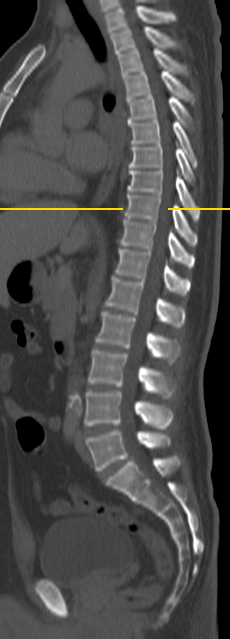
The yellow line on this side view shows where the following axial slice lies.
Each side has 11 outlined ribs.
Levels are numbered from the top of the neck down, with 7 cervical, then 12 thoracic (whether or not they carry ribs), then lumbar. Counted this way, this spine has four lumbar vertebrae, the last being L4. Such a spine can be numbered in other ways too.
The line runs through the body of T9.
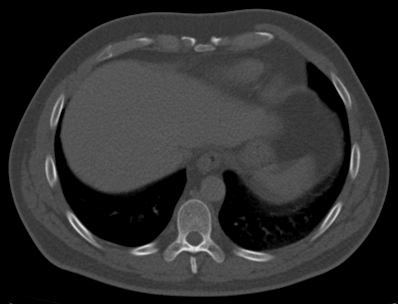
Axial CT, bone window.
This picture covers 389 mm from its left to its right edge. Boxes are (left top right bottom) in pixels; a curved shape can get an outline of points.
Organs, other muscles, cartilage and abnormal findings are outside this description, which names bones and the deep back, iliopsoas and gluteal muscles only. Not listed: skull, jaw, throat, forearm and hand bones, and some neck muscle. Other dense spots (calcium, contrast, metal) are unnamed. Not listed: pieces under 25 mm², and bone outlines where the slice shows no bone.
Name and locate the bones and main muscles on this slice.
The part of T8 is at (190 257 195 271). The T9 vertebra is at (164 200 223 262). Left 6th rib at (332 74 351 108). The left 7th rib is at (350 144 358 179). The left 8th rib is at (312 203 340 240). Left 9th rib at (233 248 272 260). The right 5th rib is at (98 46 112 59). The right 6th rib is at (50 95 63 128). The right 7th rib is at (45 157 57 187). The right 8th rib is at outline 67,212 70,212 80,221 80,224 92,235 93,240 101,248 91,244 71,225. Right 9th rib: (130 243 157 255). Sternum at (194 44 211 50). Left deep back muscles at (199 255 249 279). The right deep back muscles are at (138 255 187 277).